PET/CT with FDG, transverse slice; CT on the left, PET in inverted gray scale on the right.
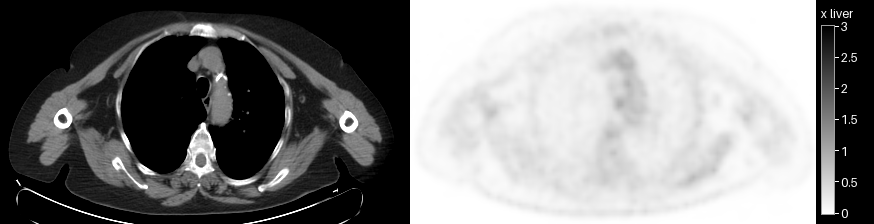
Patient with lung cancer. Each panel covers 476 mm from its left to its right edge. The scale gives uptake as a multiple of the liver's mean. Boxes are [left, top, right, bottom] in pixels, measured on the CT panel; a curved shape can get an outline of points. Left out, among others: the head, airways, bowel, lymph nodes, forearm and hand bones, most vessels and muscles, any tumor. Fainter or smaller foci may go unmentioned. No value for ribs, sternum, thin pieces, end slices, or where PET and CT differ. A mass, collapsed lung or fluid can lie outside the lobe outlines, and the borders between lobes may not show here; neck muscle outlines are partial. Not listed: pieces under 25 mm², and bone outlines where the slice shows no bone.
Chest.
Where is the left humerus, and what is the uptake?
At [339, 110, 357, 131]; mean uptake 0.2 times the liver's.
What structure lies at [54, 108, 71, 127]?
Right humerus, mean uptake 0.2 times the liver's.
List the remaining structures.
Aorta: [212, 88, 230, 123]
Right scapula: [112, 156, 147, 187]
Right lower lobe: [160, 158, 184, 172]
Left lower lobe: [211, 134, 265, 178]; mean uptake 0.2 times the liver's
Right ribs: [135, 38, 155, 61] and [116, 93, 120, 117] and [122, 133, 131, 151] and [138, 164, 155, 174]
Left deep back muscles: [202, 173, 224, 190]; mean uptake 0.4 times the liver's
Right deep back muscles: [173, 172, 196, 188]; mean uptake 0.5 times the liver's
Left ribs: [279, 79, 288, 95] and [284, 109, 289, 125] and [270, 141, 282, 160] and [227, 178, 252, 185]
Right upper lobe: [121, 37, 205, 171]; mean uptake 0.2 times the liver's
Left upper lobe: [210, 38, 284, 158]; mean uptake 0.2 times the liver's
Vertebrae (parts of two levels): [190, 124, 212, 151] and [180, 151, 213, 176]
Left scapula: [258, 167, 288, 190]
Sternum: [191, 24, 215, 37]